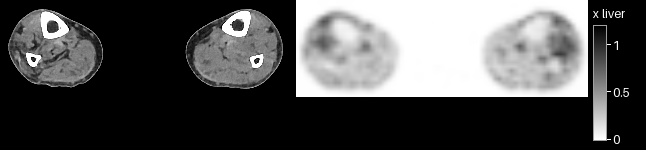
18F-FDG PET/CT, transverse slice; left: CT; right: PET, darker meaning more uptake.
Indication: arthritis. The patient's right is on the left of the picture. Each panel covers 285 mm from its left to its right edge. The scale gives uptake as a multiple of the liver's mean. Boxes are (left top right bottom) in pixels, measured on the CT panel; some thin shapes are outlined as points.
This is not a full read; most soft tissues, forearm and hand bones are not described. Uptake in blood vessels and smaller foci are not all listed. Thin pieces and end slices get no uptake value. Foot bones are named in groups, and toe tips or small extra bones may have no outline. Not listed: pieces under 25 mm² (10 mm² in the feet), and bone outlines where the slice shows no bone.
Lower legs.
[{"structure": "left fibula", "location": "(250 54 264 67)"}, {"structure": "right fibula", "location": "(25 53 40 65)"}, {"structure": "left tibia", "location": "(222 9 252 36)", "uptake": "mean uptake 0.2 times the liver's"}, {"structure": "right tibia", "location": "(39 11 67 38)", "uptake": "mean uptake 0.2 times the liver's"}]